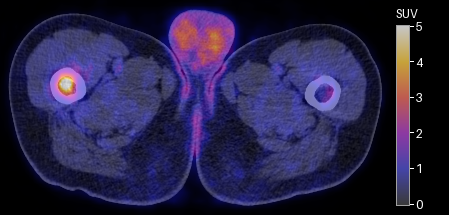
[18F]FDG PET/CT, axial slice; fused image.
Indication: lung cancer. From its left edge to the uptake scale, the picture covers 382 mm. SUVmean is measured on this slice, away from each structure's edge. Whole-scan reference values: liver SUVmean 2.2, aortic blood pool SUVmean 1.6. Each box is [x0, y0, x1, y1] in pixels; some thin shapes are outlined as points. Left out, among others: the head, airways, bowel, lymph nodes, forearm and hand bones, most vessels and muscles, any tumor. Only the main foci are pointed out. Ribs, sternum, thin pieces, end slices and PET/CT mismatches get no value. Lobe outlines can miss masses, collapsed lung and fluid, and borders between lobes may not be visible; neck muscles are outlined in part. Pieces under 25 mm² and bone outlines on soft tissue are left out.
Level of the upper thighs, below the pelvic bones.
Anatomy and uptake:
Left gluteus maximus: [268, 124, 330, 176]; SUVmean 0.6
Right gluteus maximus: [53, 120, 122, 173]; SUVmean 0.5
Left femur: [305, 75, 340, 110]; SUVmean 1.1
Right femur: [50, 67, 85, 103]
Focal uptake in the right femur, at [60, 78, 71, 90]: peak above SUV 5, the top of the scale.